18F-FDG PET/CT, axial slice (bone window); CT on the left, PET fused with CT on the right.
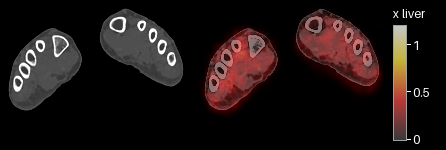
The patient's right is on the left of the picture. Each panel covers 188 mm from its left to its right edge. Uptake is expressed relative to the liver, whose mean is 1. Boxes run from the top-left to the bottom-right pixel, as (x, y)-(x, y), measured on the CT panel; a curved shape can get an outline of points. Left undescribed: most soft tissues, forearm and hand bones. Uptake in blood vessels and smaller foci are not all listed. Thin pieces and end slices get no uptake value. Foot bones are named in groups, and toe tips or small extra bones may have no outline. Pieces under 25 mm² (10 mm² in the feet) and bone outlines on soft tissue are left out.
The slice passes through the ankles or feet.
Anatomy and uptake:
Left metatarsal bones: outline (141, 19) (145, 20) (147, 26) (157, 29) (158, 36) (166, 40) (170, 51) (174, 51) (174, 65) (169, 64) (165, 54) (159, 53) (156, 43) (150, 41) (147, 31) (139, 30) (136, 23) and (109, 16)-(126, 31); mean uptake 0.2 times the liver's
Right metatarsal bones: outline (38, 39) (45, 42) (45, 48) (37, 54) (36, 64) (32, 66) (22, 88) (15, 91) (12, 82) (18, 73) (18, 65) (23, 61) (27, 49) (32, 48) and (52, 34)-(68, 56); mean uptake 0.1 times the liver's